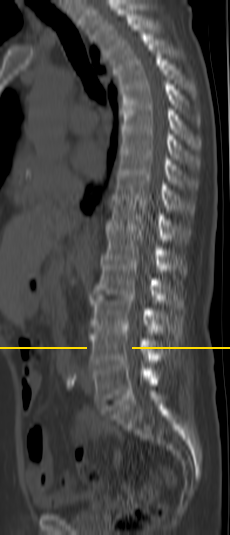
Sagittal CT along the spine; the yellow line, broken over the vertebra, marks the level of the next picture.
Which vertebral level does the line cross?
The line crosses the L4 vertebral body.
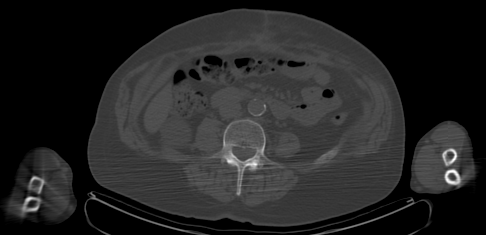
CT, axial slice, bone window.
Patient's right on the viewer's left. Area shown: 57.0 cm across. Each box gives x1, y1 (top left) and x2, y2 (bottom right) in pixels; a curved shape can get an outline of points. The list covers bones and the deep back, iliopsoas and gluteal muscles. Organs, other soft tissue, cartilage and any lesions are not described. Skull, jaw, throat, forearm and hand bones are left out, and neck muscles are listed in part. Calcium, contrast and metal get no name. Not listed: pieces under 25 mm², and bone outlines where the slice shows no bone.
[{"structure": "L4 vertebra", "location": "outline 246,119 262,128 263,154 278,163 263,164 255,169 251,165 246,166 241,177 240,193 237,194 237,167 219,157 208,158 222,149 223,135 228,125"}, {"structure": "left ilium", "location": "x1=316 y1=148 x2=337 y2=163"}, {"structure": "left deep back muscles", "location": "x1=245 y1=169 x2=295 y2=204"}, {"structure": "right deep back muscles", "location": "x1=186 y1=163 x2=235 y2=199"}, {"structure": "left psoas", "location": "x1=275 y1=133 x2=297 y2=156"}, {"structure": "right psoas", "location": "x1=195 y1=119 x2=219 y2=150"}]